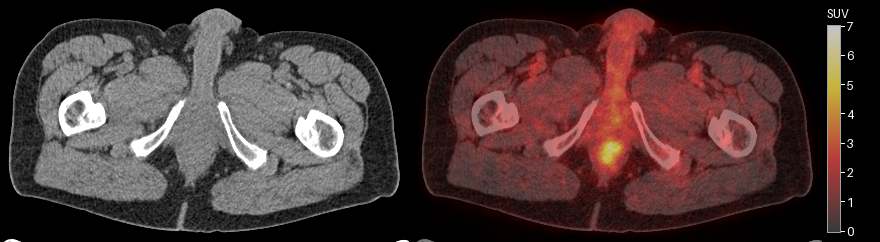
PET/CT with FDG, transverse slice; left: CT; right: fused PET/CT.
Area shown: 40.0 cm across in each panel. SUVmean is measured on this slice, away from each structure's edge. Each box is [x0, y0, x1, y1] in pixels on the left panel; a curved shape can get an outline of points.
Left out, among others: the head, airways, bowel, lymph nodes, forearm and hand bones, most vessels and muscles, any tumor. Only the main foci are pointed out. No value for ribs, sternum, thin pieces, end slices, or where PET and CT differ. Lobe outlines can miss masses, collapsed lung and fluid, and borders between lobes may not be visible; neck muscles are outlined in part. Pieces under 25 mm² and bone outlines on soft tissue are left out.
The slice passes through the pelvis.
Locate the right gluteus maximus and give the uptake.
At [44, 145, 164, 198]; mean SUV 0.8.
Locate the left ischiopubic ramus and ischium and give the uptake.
Outline 219,102 226,105 230,121 238,133 251,145 266,151 266,158 258,167 250,167 237,156 217,108; mean SUV 1.8.
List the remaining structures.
Left iliopsoas muscle: [301, 99, 307, 105]
Left gluteus maximus: [214, 163, 358, 212]; mean SUV 0.8
Right femur: [58, 90, 105, 135]; mean SUV 1.2
Left femur: [296, 109, 343, 158]; mean SUV 1.3
Right ischiopubic ramus and ischium: outline 181,100 184,100 183,107 160,144 147,155 137,156 131,143 160,129 171,109; mean SUV 1.6
Further areas of uptake in the abdomen or pelvis: [189, 141, 207, 162]; SUV up to 6.2 here.